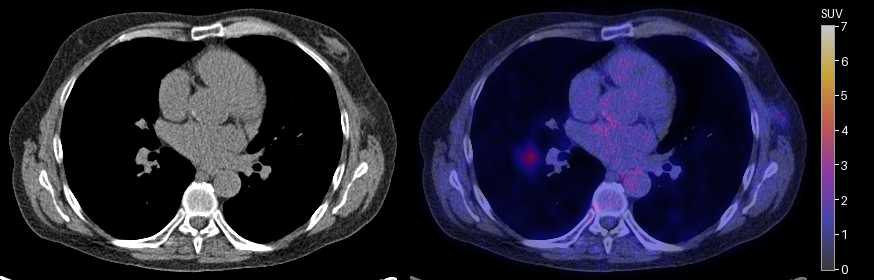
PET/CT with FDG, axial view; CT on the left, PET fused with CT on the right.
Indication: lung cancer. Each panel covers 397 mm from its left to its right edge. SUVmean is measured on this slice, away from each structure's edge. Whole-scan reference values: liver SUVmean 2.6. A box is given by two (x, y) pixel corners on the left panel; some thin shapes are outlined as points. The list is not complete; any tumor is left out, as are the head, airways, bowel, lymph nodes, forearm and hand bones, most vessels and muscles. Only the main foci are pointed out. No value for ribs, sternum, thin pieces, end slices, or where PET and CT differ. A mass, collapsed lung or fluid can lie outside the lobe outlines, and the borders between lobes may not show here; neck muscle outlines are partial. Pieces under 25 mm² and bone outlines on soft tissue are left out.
Chest.
Anatomy and uptake:
Left lower lobe: (224, 161)-(335, 241); SUVmean 0.5, well below the liver
Right lower lobe: (64, 142)-(195, 238); SUVmean 0.5, well below the liver
Right middle lobe: (87, 42)-(203, 147); SUVmean 0.5, well below the liver
Left upper lobe: (227, 36)-(341, 167); SUVmean 0.3, well below the liver
Right upper lobe: outline (138, 39) (166, 41) (128, 63) (104, 67) (95, 73) (86, 96) (91, 141) (76, 144) (64, 152) (62, 119) (76, 82) (108, 48); SUVmean 0.4, well below the liver
Myocardium: (230, 87)-(264, 118)
Left atrium: (175, 122)-(240, 163); SUVmean 1.7, below the liver
Right atrium: (158, 68)-(191, 118); SUVmean 1.4, below the liver
Right ventricle: (195, 50)-(255, 100); SUVmean 1.5, below the liver
Aorta: (189, 90)-(223, 121) and (213, 170)-(240, 198); SUVmean 1.7, below the liver
Left deep back muscles: (202, 239)-(238, 258); SUVmean 1.1
Right deep back muscles: (162, 238)-(192, 257); SUVmean 1.2
Left scapula: (333, 163)-(367, 212)
Right scapula: (39, 171)-(68, 219)
Sternum: (191, 23)-(224, 39)
Vertebrae (parts of two levels): (179, 182)-(200, 234) and (201, 221)-(217, 232) and (205, 232)-(217, 237) and (193, 236)-(203, 251)
Right ribs: (61, 81)-(74, 104) and (53, 138)-(61, 161) and (64, 187)-(86, 221) and outline (180, 209) (181, 221) (157, 246) (135, 247) (115, 243) (155, 235)
Left ribs: (298, 44)-(331, 74) and (341, 113)-(348, 137) and (333, 165)-(343, 191) and (306, 204)-(326, 231) and outline (220, 213) (225, 223) (241, 238) (269, 248) (259, 250) (237, 247) (216, 223) (216, 217)